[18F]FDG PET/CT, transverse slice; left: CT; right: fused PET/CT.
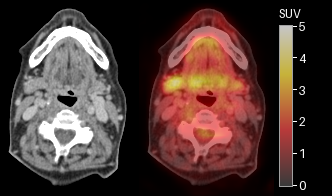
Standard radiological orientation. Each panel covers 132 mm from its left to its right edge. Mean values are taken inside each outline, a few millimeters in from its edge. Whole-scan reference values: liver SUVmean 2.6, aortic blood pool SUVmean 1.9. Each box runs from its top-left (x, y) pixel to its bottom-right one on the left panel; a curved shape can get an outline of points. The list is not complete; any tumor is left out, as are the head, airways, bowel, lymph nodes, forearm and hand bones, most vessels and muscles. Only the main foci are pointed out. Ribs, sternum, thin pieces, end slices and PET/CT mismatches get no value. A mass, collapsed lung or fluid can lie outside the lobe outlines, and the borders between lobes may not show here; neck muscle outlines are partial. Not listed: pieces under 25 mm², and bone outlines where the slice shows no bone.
Level of the middle cervical spine.
The cervical vertebrae (parts of two levels) are at (58, 110) to (77, 120) and outline (55, 119) (62, 125) (78, 121) (78, 126) (88, 127) (92, 135) (88, 141) (72, 144) (66, 155) (59, 155) (57, 160) (55, 144) (39, 129) (42, 121) (52, 125), SUVmean about 1.8.
Focal uptake at the level of the middle of the neck, right of the midline, in front of the spine, at (30, 78) to (41, 87): peak SUV 4.3 in this picture. Focal uptake at the level of the middle of the neck, near the midline, in front of the spine, at (52, 78) to (67, 85): peak SUV 3.9 in this picture.